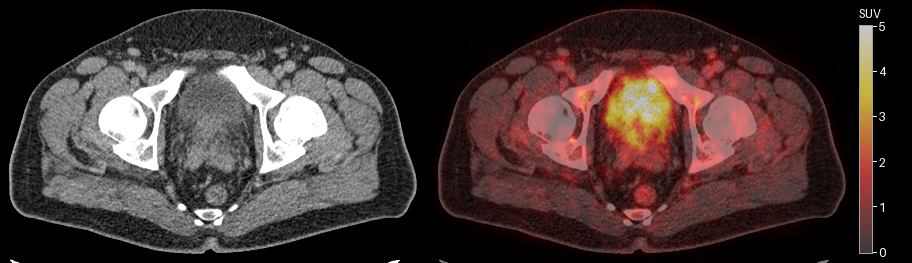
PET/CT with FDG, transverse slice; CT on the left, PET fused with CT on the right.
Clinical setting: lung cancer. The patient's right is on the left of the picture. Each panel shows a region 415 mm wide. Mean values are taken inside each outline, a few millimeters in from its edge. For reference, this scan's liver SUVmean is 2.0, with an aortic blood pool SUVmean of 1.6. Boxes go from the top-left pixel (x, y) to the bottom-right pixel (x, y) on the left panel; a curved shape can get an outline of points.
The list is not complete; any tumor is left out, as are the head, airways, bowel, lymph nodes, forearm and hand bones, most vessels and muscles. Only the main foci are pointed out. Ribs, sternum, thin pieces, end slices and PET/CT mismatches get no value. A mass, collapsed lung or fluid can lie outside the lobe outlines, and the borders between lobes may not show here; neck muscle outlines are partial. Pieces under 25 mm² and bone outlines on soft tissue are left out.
Pelvic level.
| Structure | Location | Uptake |
|---|---|---|
| urinary bladder | (178, 76) to (242, 122) | peak above SUV 5, the top of the scale |
| left femoral artery | (284, 60) to (296, 70) | - |
| right femoral artery | (124, 60) to (134, 70) | - |
| left femoral vein | (273, 65) to (285, 78) | - |
| right femoral vein | (135, 65) to (146, 78) | - |
| left gluteus maximus | (226, 163) to (374, 233) | SUVmean 0.5 |
| right gluteus maximus | (49, 173) to (185, 230) | SUVmean 0.5 |
| right gluteus medius | (40, 113) to (86, 169) | SUVmean 0.7 |
| right gluteus minimus | outline (75, 128) (90, 147) (106, 154) (109, 161) (93, 158) (76, 146) (73, 141) | - |
| left iliopsoas | (290, 70) to (324, 98) | SUVmean 0.9 |
| right iliopsoas | (93, 67) to (128, 89) | SUVmean 0.6 |
| left hip bone | outline (229, 65) (245, 68) (260, 85) (283, 94) (283, 98) (266, 111) (266, 124) (273, 137) (300, 143) (302, 155) (276, 169) (260, 173) (264, 152) (260, 113) (231, 82) (218, 75) (221, 68) | SUVmean 1.5 |
| right hip bone around the acetabulum | outline (181, 68) (191, 70) (183, 77) (176, 95) (160, 110) (156, 137) (157, 169) (138, 166) (121, 158) (113, 147) (121, 140) (134, 139) (140, 133) (143, 113) (147, 112) (144, 103) (133, 94) (140, 88) (159, 85) | SUVmean 1.4 |
| sacrum | (195, 210) to (223, 224) and (229, 205) to (236, 210) and (178, 204) to (185, 209) | - |
| left femur | (274, 96) to (327, 146) | SUVmean 1.0 |
| right femur | (99, 96) to (146, 143) | SUVmean 0.7 |
On PET there is increased uptake at (183, 105) to (187, 111) and (190, 81) to (232, 120), in or next to the urinary bladder (brightest of these: peak above SUV 5, the top of the scale).